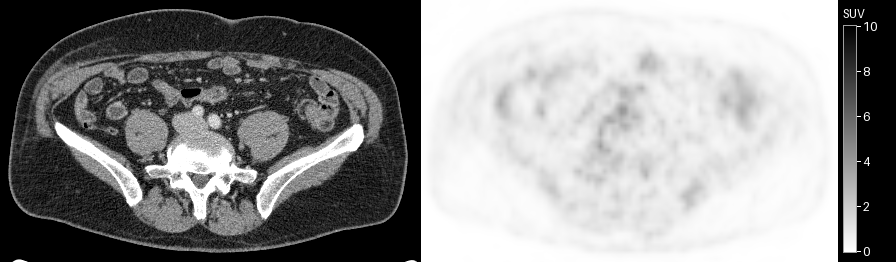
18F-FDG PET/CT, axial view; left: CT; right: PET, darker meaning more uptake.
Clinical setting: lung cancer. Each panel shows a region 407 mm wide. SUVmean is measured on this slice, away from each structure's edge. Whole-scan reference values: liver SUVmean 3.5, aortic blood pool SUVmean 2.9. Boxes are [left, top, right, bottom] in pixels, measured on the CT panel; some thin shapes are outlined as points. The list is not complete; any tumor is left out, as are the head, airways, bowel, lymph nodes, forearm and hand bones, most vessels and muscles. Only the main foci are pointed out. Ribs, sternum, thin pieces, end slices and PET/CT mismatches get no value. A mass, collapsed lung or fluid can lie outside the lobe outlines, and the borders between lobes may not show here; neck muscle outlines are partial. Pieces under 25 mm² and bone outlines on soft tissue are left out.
Level of the iliac crests.
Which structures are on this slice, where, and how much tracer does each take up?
Structures:
- Left common iliac artery: [209, 114, 221, 128]
- Right common iliac artery: [192, 106, 203, 118]
- Left common iliac vein: [195, 119, 208, 128]
- Right common iliac vein: [173, 114, 194, 131]; SUVmean about 2.5, below the liver
- Left deep back muscles: [209, 199, 255, 233]; SUVmean about 0.9
- Right deep back muscles: [141, 189, 192, 230]; SUVmean about 1.0
- Left gluteus medius: outline 341,154 346,155 346,162 332,178 279,202 282,191 296,177; SUVmean about 0.7
- Right gluteus medius: outline 70,149 91,157 107,169 117,182 117,190 73,162 68,156; SUVmean about 0.6
- Left psoas: [238, 112, 286, 158]; SUVmean about 0.9
- Left iliacus: [276, 151, 301, 165]
- Right psoas: [125, 111, 166, 154]; SUVmean about 0.9
- Right iliacus: [102, 146, 120, 158]
- Left ilium: outline 355,123 363,128 363,141 358,147 335,154 296,174 278,192 269,215 262,218 256,195 267,177 289,163 325,148; SUVmean about 1.4
- Right ilium: outline 55,122 66,126 131,171 141,191 140,201 135,205 128,204 112,172 89,154 67,144 56,133; SUVmean about 1.4
- Vertebra: outline 179,145 201,149 210,155 218,155 226,149 231,154 228,164 254,169 254,181 235,179 226,193 215,185 206,197 204,218 196,218 195,205 188,191 177,185 173,187 168,178 150,176 147,171 147,166 166,165 169,149 172,152; SUVmean about 1.6